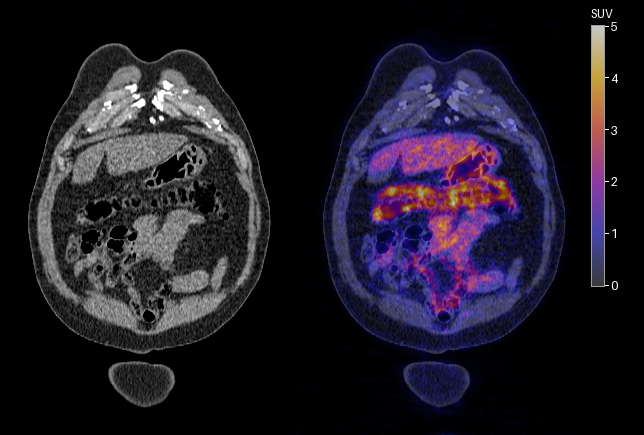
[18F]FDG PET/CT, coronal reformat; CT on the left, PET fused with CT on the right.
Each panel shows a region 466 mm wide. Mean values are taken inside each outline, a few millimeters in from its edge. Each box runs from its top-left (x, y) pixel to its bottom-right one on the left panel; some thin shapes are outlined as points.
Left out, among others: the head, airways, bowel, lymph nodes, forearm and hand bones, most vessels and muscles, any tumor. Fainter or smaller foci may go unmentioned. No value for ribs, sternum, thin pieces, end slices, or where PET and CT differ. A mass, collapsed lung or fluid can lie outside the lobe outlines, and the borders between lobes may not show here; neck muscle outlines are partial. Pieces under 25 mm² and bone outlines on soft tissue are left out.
The plane lies in the front part of the trunk.
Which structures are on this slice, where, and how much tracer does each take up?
Structures:
Liver: (73, 133) to (186, 183); SUVmean 2.1
Stomach: (142, 144) to (205, 188); SUVmean 2.1; within 1 cm of its outline or inside it: peak above SUV 5, the top of the scale
Sternum: (154, 92) to (158, 100)
There is increased uptake outside the named organs at (154, 195) to (161, 205) and (80, 210) to (83, 215) (brightest of these: peak above SUV 5, the top of the scale). Uptake is also increased at (122, 187) to (131, 198) and (93, 187) to (100, 194) (brightest of these: peak above SUV 5, the top of the scale).